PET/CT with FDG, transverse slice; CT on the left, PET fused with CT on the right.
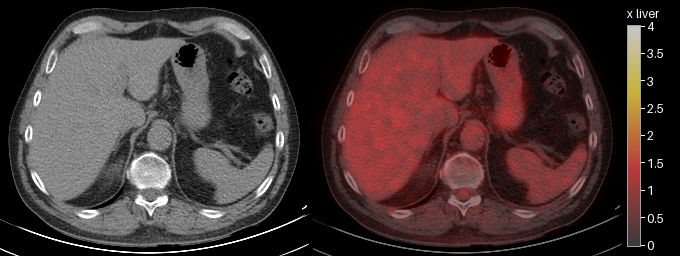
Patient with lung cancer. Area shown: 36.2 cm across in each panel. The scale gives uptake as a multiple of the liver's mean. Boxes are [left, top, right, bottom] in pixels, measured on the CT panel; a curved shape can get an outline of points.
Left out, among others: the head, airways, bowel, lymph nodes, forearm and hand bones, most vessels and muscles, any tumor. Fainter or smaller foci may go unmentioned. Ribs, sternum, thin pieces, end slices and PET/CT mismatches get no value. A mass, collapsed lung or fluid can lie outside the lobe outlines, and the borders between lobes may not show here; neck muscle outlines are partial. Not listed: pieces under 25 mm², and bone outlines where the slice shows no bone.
Abdomen.
[{"structure": "right adrenal", "location": "[116, 130, 125, 147]"}, {"structure": "liver", "location": "[31, 37, 185, 198]", "uptake": "here 1.0 times the whole liver's mean"}, {"structure": "lower lobe of the right lung", "location": "[101, 198, 113, 205]"}, {"structure": "spleen", "location": "[194, 146, 273, 204]", "uptake": "about 0.8 x liver"}, {"structure": "stomach with its contents", "location": "[171, 43, 211, 129]", "uptake": "about 0.9 x liver"}, {"structure": "aorta", "location": "[146, 124, 171, 150]", "uptake": "about 0.9 x liver"}, {"structure": "IVC", "location": "[121, 116, 135, 129]"}, {"structure": "portal or splenic vein", "location": "[215, 142, 240, 163]"}, {"structure": "left paraspinal muscles", "location": "[155, 204, 209, 231]", "uptake": "about 0.4 x liver"}, {"structure": "right paraspinal muscles", "location": "[91, 205, 145, 231]", "uptake": "about 0.4 x liver"}, {"structure": "vertebrae (parts of two levels)", "location": "[132, 153, 169, 182] and [135, 198, 166, 214]"}, {"structure": "right ribs", "location": "[46, 51, 56, 73] and [34, 91, 39, 105] and [25, 126, 31, 141] and [31, 172, 46, 193] and [77, 211, 98, 217]"}, {"structure": "left ribs", "location": "[260, 56, 270, 77] and [273, 94, 279, 109] and [277, 133, 283, 147] and [257, 178, 271, 196] and [200, 210, 222, 216]"}]